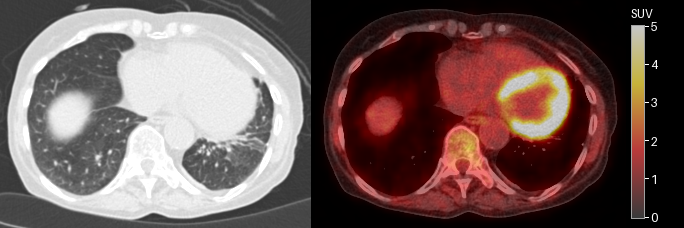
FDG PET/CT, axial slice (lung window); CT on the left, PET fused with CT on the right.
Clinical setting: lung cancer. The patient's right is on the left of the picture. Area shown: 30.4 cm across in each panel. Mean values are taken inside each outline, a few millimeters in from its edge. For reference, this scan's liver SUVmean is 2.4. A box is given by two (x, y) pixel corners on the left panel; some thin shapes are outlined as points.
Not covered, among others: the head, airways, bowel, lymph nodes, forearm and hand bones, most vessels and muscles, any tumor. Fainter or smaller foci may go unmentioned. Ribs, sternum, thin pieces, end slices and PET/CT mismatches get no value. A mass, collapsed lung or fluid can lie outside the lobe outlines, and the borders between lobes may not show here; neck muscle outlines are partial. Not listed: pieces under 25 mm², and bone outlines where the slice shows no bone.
The slice passes through the chest.
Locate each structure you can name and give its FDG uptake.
| Structure | Location | Uptake |
|---|---|---|
| left lower lobe | (181, 121)-(270, 189) | SUVmean 0.6, well below the liver |
| right lower lobe | (27, 61)-(146, 194) | SUVmean 0.6, well below the liver |
| right middle lobe | (50, 33)-(134, 78) | SUVmean 0.3, well below the liver |
| left upper lobe | (251, 78)-(273, 129) | - |
| myocardium | outline (212, 67) (240, 70) (253, 83) (254, 105) (250, 117) (233, 134) (209, 134) (198, 126) (194, 115) (209, 126) (222, 127) (233, 123) (246, 105) (247, 90) (242, 78) (220, 75) (194, 86) (185, 97) (181, 92) (187, 79) | above SUV 5, the top of the scale |
| left atrium | (181, 101)-(193, 114) | - |
| right atrium | (123, 56)-(179, 109) | SUVmean 1.5, below the liver |
| left ventricle | (186, 75)-(246, 126) | SUVmean 2.6, similar to the liver |
| right ventricle | (151, 44)-(233, 88) | SUVmean 1.6, below the liver |
| aorta | (164, 119)-(193, 149) | SUVmean 1.5, below the liver |
| inferior vena cava | (131, 99)-(157, 115) | - |
| left deep back muscles | (154, 183)-(199, 206) | SUVmean 1.1 |
| right deep back muscles | (104, 184)-(143, 206) | SUVmean 1.2 |
| vertebrae (parts of two levels) | (127, 126)-(177, 188) and (141, 178)-(155, 197) | SUVmean 2.6 |
| right ribs | (64, 32)-(83, 48) and (34, 58)-(46, 72) and (23, 90)-(31, 106) and (24, 127)-(28, 149) and (103, 158)-(129, 192) and (41, 176)-(74, 200) | - |
| left ribs | (243, 55)-(263, 74) and (271, 86)-(280, 103) and (274, 115)-(280, 134) and (257, 149)-(271, 175) and (165, 158)-(197, 192) and (214, 184)-(245, 200) | - |